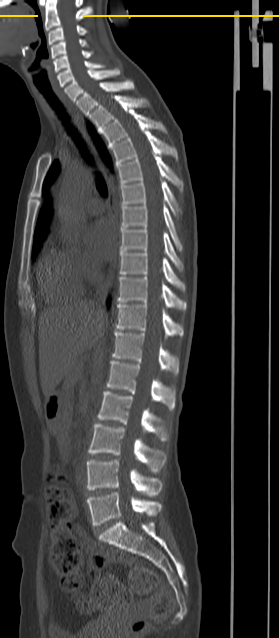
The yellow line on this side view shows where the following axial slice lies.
The slice is at C2.
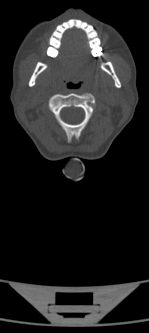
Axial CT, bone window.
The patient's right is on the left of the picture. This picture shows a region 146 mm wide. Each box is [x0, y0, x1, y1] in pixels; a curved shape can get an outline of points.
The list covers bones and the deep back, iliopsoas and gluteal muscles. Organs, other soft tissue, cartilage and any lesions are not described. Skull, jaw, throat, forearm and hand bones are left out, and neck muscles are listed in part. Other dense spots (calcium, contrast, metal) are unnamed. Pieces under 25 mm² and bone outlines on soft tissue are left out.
C2 at [49, 93, 94, 142].